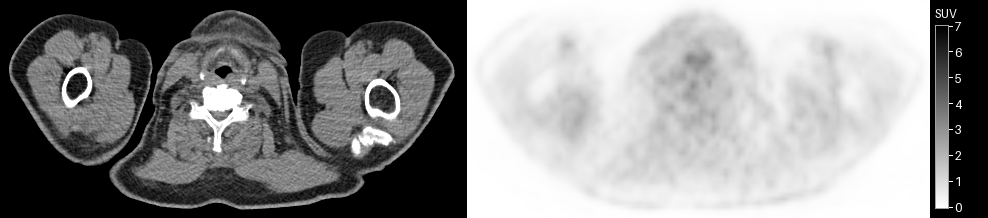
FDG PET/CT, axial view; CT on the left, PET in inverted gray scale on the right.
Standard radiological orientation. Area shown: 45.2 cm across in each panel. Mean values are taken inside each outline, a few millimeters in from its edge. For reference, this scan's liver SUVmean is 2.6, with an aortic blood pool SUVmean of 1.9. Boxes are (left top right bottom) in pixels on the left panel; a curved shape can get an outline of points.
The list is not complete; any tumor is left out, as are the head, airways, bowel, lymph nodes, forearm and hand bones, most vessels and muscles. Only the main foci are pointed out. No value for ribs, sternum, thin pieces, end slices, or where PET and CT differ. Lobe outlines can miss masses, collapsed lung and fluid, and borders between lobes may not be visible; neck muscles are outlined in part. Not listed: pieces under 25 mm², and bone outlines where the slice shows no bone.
The slice passes through the middle of the neck.
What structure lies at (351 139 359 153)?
Left clavicle.
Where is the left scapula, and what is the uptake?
At (359 126 392 146); SUVmean about 0.9.
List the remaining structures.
Cervical vertebrae (parts of two levels): (206 86 235 103) and outline 204,89 216,104 225,103 235,92 241,96 236,107 251,104 246,120 233,120 223,127 218,151 213,149 213,127 205,119 195,119 190,115 192,101 199,107 204,106; SUVmean about 2.0
Right humerus: (62 67 91 108); SUVmean about 0.4
Right deep back muscles (part): (187 135 201 152)
Left deep back muscles (part): (226 130 249 155); SUVmean about 1.4
Left humerus: (365 79 400 121); SUVmean about 0.6